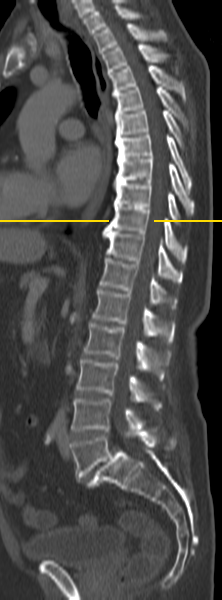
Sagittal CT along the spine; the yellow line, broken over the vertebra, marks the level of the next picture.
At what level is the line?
The line crosses the T10 vertebral body.
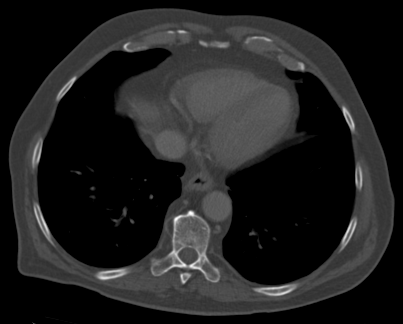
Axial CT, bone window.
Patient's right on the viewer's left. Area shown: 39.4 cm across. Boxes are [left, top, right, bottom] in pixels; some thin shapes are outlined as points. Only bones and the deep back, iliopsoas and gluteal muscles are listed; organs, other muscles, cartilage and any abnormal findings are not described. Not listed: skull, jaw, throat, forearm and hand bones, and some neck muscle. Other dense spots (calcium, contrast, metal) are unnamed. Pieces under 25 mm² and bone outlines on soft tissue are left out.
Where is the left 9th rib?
At [339, 218, 356, 252].
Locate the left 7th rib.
At [343, 107, 355, 132].
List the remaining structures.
Left 8th rib: [356, 164, 361, 189]
Right deep back muscles: [129, 272, 179, 291]
T10 vertebra: [151, 212, 219, 281]
Right 10th rib: [97, 269, 128, 278]
Right 7th rib: [55, 78, 74, 101]
Left deep back muscles: [189, 275, 242, 300]
Part of T9: [180, 272, 190, 283]
Right 8th rib: [32, 138, 42, 168]
Right 9th rib: [34, 204, 54, 246]
Left 10th rib: [252, 284, 296, 295]